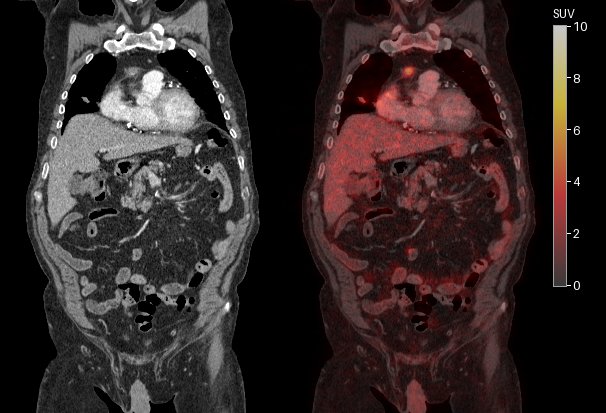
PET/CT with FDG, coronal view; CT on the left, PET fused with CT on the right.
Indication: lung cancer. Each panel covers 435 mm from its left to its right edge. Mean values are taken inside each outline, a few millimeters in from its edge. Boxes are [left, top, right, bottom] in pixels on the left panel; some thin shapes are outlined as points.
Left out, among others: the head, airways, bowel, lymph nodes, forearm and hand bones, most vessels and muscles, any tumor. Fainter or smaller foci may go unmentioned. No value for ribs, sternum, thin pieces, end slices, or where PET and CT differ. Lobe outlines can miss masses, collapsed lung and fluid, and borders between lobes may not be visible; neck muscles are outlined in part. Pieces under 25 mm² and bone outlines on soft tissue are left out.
The plane lies in the front part of the trunk.
Anatomy and uptake:
Gallbladder: [68, 174, 83, 194]; mean SUV 2.0
Liver: outline 87,113 104,117 113,126 136,134 145,136 180,136 185,139 151,150 138,151 130,155 109,159 104,158 109,147 101,146 94,153 98,161 95,168 89,171 75,170 70,176 67,186 70,196 75,201 72,207 52,226 47,209 49,165 68,121 74,115; mean SUV 2.2
Middle lobe of the right lung: [62, 90, 101, 126]; mean SUV 0.6
Upper lobe of the left lung: outline 173,49 187,51 205,69 222,112 224,127 207,119 207,111 198,104 196,98 190,93 190,89 183,84 180,78 174,76 165,65 160,63 157,55; mean SUV 0.6
Upper lobe of the right lung: [70, 52, 114, 90]; mean SUV 0.6
Pancreas: outline 156,159 163,163 164,170 148,171 144,175 144,181 142,182 144,189 140,192 149,201 148,208 143,211 138,207 134,209 127,207 125,199 131,196 129,190 133,186 133,175 141,167 148,166 149,161 and [166, 164, 170, 168]; mean SUV 1.5
Stomach with its contents: [115, 158, 138, 171] and [176, 139, 191, 156]; mean SUV 1.5
Heart muscle: [148, 87, 199, 132]; mean SUV 1.4
Right atrium: [99, 87, 131, 125]; mean SUV 2.2 outside the foci
Left ventricle: [163, 94, 191, 125]; mean SUV 1.6
Right ventricle: [131, 104, 155, 132]; mean SUV 1.9
Aorta: [132, 92, 144, 102]
Portal or splenic vein: [98, 147, 108, 151] and [148, 171, 155, 177]
Right ventricular outflow tract where it becomes the main pulmonary artery: [141, 70, 161, 98]; mean SUV 1.9
Left iliopsoas muscle: [207, 319, 215, 331]
Left iliac bone: [224, 302, 229, 311]
Left clavicle: [152, 23, 162, 34]
Right clavicle: [116, 25, 123, 33]
Sternum: [117, 31, 161, 50]
Right ribs: [85, 53, 92, 61] and [70, 74, 75, 82] and [62, 91, 67, 97] and [59, 104, 64, 112] and [57, 120, 61, 126] and [51, 137, 56, 147] and [42, 162, 48, 177]
Left ribs: [188, 49, 195, 56] and [204, 66, 210, 73] and [213, 79, 217, 86] and [218, 94, 223, 101] and [223, 111, 229, 119] and [230, 128, 236, 136] and [238, 156, 243, 168] and [242, 186, 248, 196]
Focal uptake in the chest, right of the midline, at [128, 66, 136, 72]: SUV up to 5.5 here. There is a focus of increased uptake in the right atrium (SUV up to 4.7 here), at [110, 92, 114, 96]. There is a focus of increased uptake in the right atrium (SUV up to 4.3 here), at [101, 101, 104, 105].